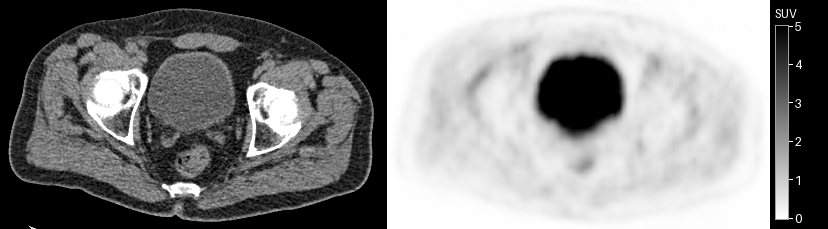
18F-FDG PET/CT, transverse slice; left: CT; right: PET, darker meaning more uptake.
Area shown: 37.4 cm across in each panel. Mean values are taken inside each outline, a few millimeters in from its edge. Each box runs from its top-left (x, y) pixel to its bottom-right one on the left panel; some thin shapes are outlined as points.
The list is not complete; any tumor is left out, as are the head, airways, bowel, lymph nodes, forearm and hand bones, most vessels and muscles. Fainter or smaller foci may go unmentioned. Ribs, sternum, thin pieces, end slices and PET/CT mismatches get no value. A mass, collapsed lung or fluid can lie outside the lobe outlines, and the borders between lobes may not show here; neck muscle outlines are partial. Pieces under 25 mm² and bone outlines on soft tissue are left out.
Pelvis.
[{"structure": "urinary bladder", "location": "(148, 52) to (234, 125)", "uptake": "peak above SUV 5, the top of the scale"}, {"structure": "left external iliac or femoral artery", "location": "(264, 59) to (274, 69)"}, {"structure": "right external iliac or femoral artery", "location": "(126, 42) to (137, 52)"}, {"structure": "left external iliac or femoral vein", "location": "(254, 65) to (263, 76)"}, {"structure": "right external iliac or femoral vein", "location": "(137, 50) to (147, 63)"}, {"structure": "left gluteus maximus", "location": "(203, 151) to (347, 204)", "uptake": "SUVmean 0.7"}, {"structure": "right gluteus maximus", "location": "(32, 128) to (159, 200)", "uptake": "SUVmean 0.6"}, {"structure": "left gluteus medius", "location": "(303, 107) to (350, 156)", "uptake": "SUVmean 0.9"}, {"structure": "right gluteus medius", "location": "(38, 71) to (74, 132)", "uptake": "SUVmean 1.0"}, {"structure": "left gluteus minimus", "location": "outline (326, 93) (331, 96) (331, 106) (324, 121) (302, 143) (292, 144) (311, 121) (320, 97)", "uptake": "SUVmean 0.8"}, {"structure": "right gluteus minimus", "location": "outline (71, 85) (76, 88) (85, 109) (96, 122) (96, 126) (91, 126) (84, 121) (67, 96) (67, 88)"}, {"structure": "left iliopsoas", "location": "(263, 62) to (312, 86)", "uptake": "SUVmean 0.8"}, {"structure": "right iliopsoas", "location": "(92, 42) to (134, 67)", "uptake": "SUVmean 1.0"}, {"structure": "left ilium and acetabulum", "location": "(246, 82) to (300, 156)", "uptake": "SUVmean 0.5"}, {"structure": "right ilium and acetabulum", "location": "(87, 68) to (147, 144)", "uptake": "SUVmean 0.5"}, {"structure": "coccyx or lowest sacrum", "location": "(163, 182) to (202, 195)"}, {"structure": "left femur", "location": "(269, 99) to (300, 124)"}, {"structure": "right femur", "location": "(89, 80) to (124, 106)", "uptake": "SUVmean 0.4"}]